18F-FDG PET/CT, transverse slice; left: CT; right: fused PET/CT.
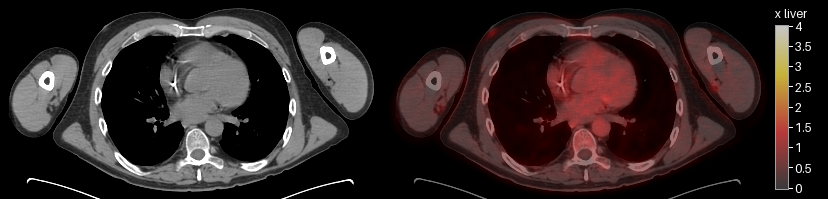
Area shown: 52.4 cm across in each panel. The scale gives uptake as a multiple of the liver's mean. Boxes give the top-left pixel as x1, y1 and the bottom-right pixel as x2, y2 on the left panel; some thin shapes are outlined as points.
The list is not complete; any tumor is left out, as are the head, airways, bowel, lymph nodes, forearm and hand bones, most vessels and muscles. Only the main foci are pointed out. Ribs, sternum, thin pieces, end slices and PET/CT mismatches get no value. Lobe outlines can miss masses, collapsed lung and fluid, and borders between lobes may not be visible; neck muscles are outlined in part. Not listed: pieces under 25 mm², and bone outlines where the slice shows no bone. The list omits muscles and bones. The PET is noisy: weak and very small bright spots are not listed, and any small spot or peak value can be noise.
Chest.
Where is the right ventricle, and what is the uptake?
At x1=179 y1=43 x2=228 y2=69; mean uptake 0.8 times the liver's.
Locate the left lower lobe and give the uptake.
At x1=219 y1=104 x2=287 y2=160; mean uptake 0.3 times the liver's.
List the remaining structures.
Myocardium: outline 228,57 242,59 250,74 248,95 241,103 231,107 224,106 220,100 233,98 240,91 243,84 240,69 230,66 216,77 206,72; mean uptake 0.7 times the liver's
Right middle lobe: x1=101 y1=36 x2=174 y2=114; mean uptake 0.2 times the liver's
Aorta: x1=184 y1=71 x2=201 y2=91 and x1=204 y1=118 x2=222 y2=136; mean uptake 1.0 times the liver's
Right atrium: x1=159 y1=63 x2=183 y2=95; mean uptake 0.9 times the liver's
Left upper lobe: x1=214 y1=35 x2=287 y2=108; mean uptake 0.2 times the liver's
Left ventricle: x1=204 y1=67 x2=242 y2=99; mean uptake 1.0 times the liver's
Right lower lobe: x1=104 y1=108 x2=182 y2=166; mean uptake 0.3 times the liver's
Left atrium: x1=174 y1=90 x2=219 y2=121; mean uptake 1.0 times the liver's